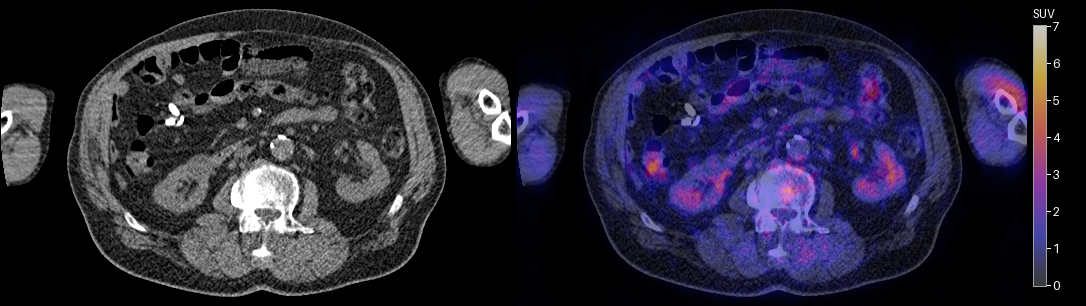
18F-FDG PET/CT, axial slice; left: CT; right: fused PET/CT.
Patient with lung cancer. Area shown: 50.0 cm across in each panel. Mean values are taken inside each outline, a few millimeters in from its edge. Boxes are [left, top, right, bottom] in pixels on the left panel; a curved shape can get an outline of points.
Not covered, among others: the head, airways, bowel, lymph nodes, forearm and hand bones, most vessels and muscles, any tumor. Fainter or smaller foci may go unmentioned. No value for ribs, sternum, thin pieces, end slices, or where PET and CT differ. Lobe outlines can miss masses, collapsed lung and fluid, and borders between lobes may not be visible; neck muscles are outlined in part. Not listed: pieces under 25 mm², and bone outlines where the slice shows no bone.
Abdomen.
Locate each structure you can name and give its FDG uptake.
Left kidney, [335, 141, 388, 201], SUVmean 2.6. Right kidney [154, 159, 210, 212]: SUVmean 2.1. The aorta is at [271, 136, 293, 158], SUVmean 1.3. The inferior vena cava is at [235, 145, 251, 156]. Left deep back muscles, [272, 230, 344, 278], SUVmean 1.4. Right deep back muscles [184, 227, 254, 275]: SUVmean 1.0. Left psoas [301, 181, 316, 218]: SUVmean 0.7. Right psoas [214, 181, 231, 213]: SUVmean 0.9. The vertebrae (parts of two levels) are at [236, 165, 311, 232] and [249, 221, 259, 230] and [275, 225, 282, 232] and [254, 247, 268, 255], SUVmean 2.0. Right rib: [124, 211, 143, 230]. Left rib: [391, 194, 402, 212].
There is also increased uptake at [133, 164, 140, 171] (peak SUV 4.9 in this picture), outside the named organs.